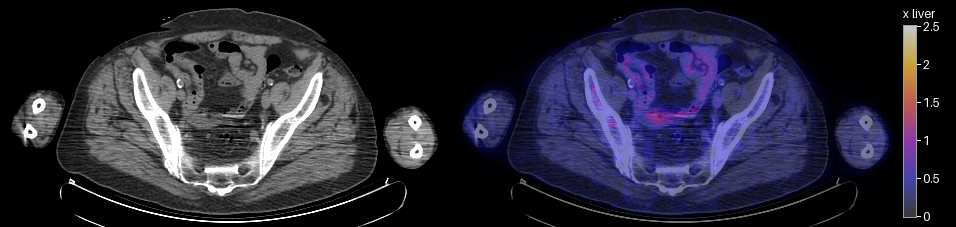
FDG PET/CT, axial view; left: CT; right: fused PET/CT.
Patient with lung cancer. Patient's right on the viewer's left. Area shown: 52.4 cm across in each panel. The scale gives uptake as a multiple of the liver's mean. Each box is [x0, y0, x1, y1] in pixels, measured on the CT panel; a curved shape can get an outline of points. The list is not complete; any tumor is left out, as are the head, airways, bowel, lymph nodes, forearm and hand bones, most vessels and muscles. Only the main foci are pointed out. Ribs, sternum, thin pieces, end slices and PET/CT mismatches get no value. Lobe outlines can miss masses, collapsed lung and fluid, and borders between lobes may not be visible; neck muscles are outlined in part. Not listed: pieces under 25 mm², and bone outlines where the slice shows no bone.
Pelvis.
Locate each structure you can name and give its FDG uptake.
[{"structure": "left iliac artery", "location": "[267, 79, 272, 85]"}, {"structure": "right iliac artery", "location": "[177, 80, 183, 87]"}, {"structure": "left iliac vein", "location": "[261, 92, 269, 108]"}, {"structure": "right iliac vein", "location": "[177, 90, 184, 100]"}, {"structure": "left gluteus maximus", "location": "[258, 146, 352, 196]", "uptake": "about 0.2 x liver"}, {"structure": "right gluteus maximus", "location": "outline 93,136 109,137 135,148 174,177 184,187 184,192 175,194 96,157 87,145", "uptake": "about 0.3 x liver"}, {"structure": "left gluteus medius", "location": "[291, 81, 351, 153]", "uptake": "about 0.3 x liver"}, {"structure": "right gluteus medius", "location": "outline 105,69 111,72 117,108 130,123 155,143 154,148 143,147 119,135 99,133 91,127 91,90 94,81", "uptake": "about 0.3 x liver"}, {"structure": "left gluteus minimus", "location": "outline 331,74 340,80 330,105 316,121 299,128 300,123 319,102 324,80", "uptake": "about 0.3 x liver"}, {"structure": "right gluteus minimus", "location": "outline 120,65 127,69 134,103 146,120 147,128 140,126 121,103 116,83 116,71", "uptake": "about 0.3 x liver"}, {"structure": "left iliopsoas muscle", "location": "[268, 61, 319, 114]", "uptake": "about 0.2 x liver"}, {"structure": "right iliopsoas muscle", "location": "[134, 54, 175, 109]", "uptake": "about 0.3 x liver"}, {"structure": "left iliac bone", "location": "outline 318,73 321,74 321,85 313,109 296,126 263,175 264,144 269,125 301,101", "uptake": "about 0.5 x liver"}, {"structure": "right iliac bone", "location": "outline 136,68 141,70 151,97 167,115 176,132 175,170 170,171 166,166 163,151 136,102 133,80", "uptake": "about 0.6 x liver"}, {"structure": "sacrum", "location": "outline 267,128 268,133 262,148 261,177 256,183 236,186 221,195 217,191 210,191 205,185 195,185 181,179 177,131 182,150 191,158 192,169 196,173 202,175 210,167 236,165 237,174 244,176 250,170 245,161 261,145", "uptake": "about 0.3 x liver"}]